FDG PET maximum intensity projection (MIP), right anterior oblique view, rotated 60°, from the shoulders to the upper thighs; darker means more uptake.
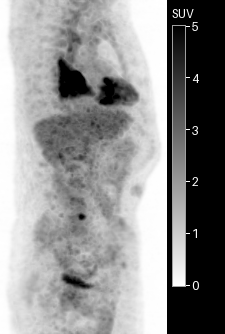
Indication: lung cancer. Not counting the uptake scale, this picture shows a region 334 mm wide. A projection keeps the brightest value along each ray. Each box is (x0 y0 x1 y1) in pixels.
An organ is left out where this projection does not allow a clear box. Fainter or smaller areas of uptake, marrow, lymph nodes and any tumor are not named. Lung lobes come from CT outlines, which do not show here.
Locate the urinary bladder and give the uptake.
At (61 272 103 292); peak above SUV 5, the top of the scale.
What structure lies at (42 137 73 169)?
Right kidney, peak SUV 4.3 in this picture.
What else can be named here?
Liver: (32 107 137 162); projected value about SUV 2.9
Heart: (66 68 142 116); peak above SUV 5, the top of the scale
Increased uptake in the chest, left of the midline covers (56 56 95 100) (peak above SUV 5, the top of the scale). There is a focus of increased uptake over the spine (peak above SUV 5, the top of the scale), at (78 213 85 220).